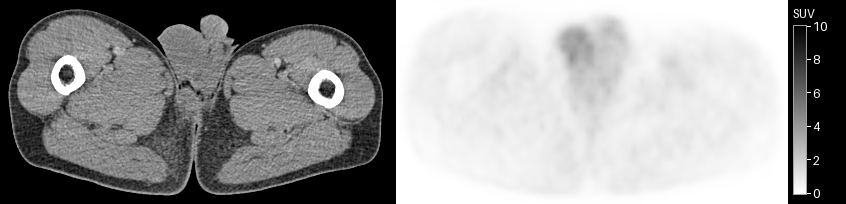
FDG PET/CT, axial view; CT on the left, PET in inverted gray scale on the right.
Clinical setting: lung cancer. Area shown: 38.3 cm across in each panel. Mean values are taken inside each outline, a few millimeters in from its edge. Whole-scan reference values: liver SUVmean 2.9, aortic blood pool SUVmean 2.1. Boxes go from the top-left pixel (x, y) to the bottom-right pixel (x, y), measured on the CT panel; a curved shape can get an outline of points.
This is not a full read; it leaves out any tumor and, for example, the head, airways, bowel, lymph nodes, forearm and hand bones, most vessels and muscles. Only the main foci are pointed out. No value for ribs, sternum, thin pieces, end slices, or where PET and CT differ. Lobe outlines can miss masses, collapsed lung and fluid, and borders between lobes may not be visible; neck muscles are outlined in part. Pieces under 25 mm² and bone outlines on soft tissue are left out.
Level of the upper thighs, below the pelvic bones.
| Structure | Location | Uptake |
|---|---|---|
| left gluteus maximus | (227, 121) to (346, 181) | SUVmean about 0.7 |
| right gluteus maximus | (48, 118) to (161, 177) | SUVmean about 0.6 |
| left femur | (308, 70) to (343, 108) | SUVmean about 0.5 |
| right femur | (51, 55) to (84, 95) | SUVmean about 0.5 |